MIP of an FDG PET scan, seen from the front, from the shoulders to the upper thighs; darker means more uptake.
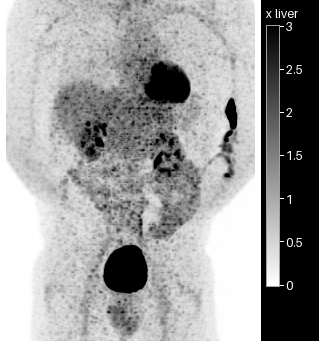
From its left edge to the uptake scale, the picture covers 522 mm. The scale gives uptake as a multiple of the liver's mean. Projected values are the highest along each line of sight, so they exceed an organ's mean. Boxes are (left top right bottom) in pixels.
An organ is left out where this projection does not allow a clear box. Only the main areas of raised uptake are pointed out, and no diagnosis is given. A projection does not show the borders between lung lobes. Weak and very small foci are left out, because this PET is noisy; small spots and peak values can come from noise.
Organs that stand out:
Heart: (110 56 191 114); peak above the display maximum of 3 x liver
Liver: (53 80 169 169); around 1.6 on the scale as projected
Right kidney: (71 117 113 173); peak above the display maximum of 3 x liver
Left kidney: (150 126 187 189); peak above the display maximum of 3 x liver
Bladder: (102 251 147 294); peak above the display maximum of 3 x liver
Increased uptake in or next to an arm or hand covers (221 97 237 152) (peak above the display maximum of 3 x liver). Focal uptake in or next to an arm or hand, at (222 167 233 178): peak above the display maximum of 3 x liver. Focal uptake in the lower neck, right of the midline, at (119 0 131 12): up to 2.1 x liver.
Further areas of uptake project over the abdomen or pelvis at (111 244 142 253) and (137 217 142 237); brightest of these: peak above the display maximum of 3 x liver.